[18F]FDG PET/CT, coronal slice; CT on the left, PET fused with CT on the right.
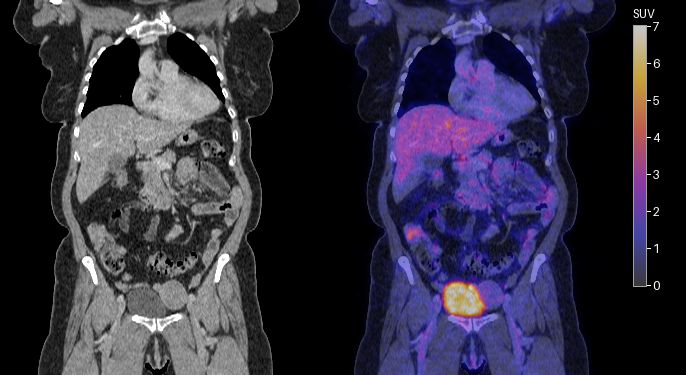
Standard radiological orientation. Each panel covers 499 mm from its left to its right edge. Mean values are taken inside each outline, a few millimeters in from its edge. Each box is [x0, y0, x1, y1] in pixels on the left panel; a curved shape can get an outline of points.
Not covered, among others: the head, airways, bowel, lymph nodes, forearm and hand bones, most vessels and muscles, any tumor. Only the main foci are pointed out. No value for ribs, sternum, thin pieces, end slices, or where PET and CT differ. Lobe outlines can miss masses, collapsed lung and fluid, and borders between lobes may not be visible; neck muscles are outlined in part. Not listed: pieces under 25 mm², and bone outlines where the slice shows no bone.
The plane lies in the middle of the trunk.
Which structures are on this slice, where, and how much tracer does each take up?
Bladder, [128, 289, 165, 316], peak above the display maximum of SUV 7. Gallbladder [108, 154, 126, 171]: mean SUV 1.0. Liver [76, 105, 189, 201]: mean SUV 2.5. Lower lobe of the right lung at [82, 114, 84, 117]. Middle lobe of the right lung, [82, 81, 133, 113], mean SUV 0.5. Upper lobe of the left lung outline 173,34 182,34 188,37 190,41 193,41 205,52 205,55 213,64 215,74 219,79 219,89 224,97 224,102 220,100 210,85 184,70 179,63 176,63 167,46 167,41: mean SUV 0.5. Upper lobe of the right lung [89, 39, 138, 81]: mean SUV 0.5. Pancreas [141, 161, 165, 196] and [158, 150, 175, 164]: mean SUV 1.7. The stomach with its contents is at [176, 129, 197, 145], mean SUV 1.6. Heart muscle [175, 81, 218, 117]: mean SUV 1.2. The right atrium is at [131, 79, 151, 113], mean SUV 1.1. Left ventricle, [188, 88, 213, 113], mean SUV 1.4. Right ventricle, [152, 73, 193, 121], mean SUV 1.8. Aorta [138, 49, 158, 89]: mean SUV 1.8. Left external iliac or femoral artery: [189, 292, 194, 299]. Right external iliac or femoral artery at [117, 294, 123, 301]. Left external iliac or femoral vein: [187, 298, 195, 323]. Right external iliac or femoral vein at [115, 300, 125, 325]. Portal or splenic vein at [152, 157, 171, 170] and [135, 137, 140, 140]. Pulmonary artery, [159, 60, 177, 74], mean SUV 1.9. Left gluteus medius at [227, 279, 236, 295]. Left gluteus minimus at [220, 268, 228, 293]. Right gluteus minimus: [84, 270, 89, 291]. Left iliopsoas muscle [195, 262, 218, 331]: mean SUV 1.0. Right iliopsoas muscle, [91, 272, 116, 333], mean SUV 0.9. Left pubis, [158, 313, 180, 331], mean SUV 1.6. The left iliac bone is at outline 223,253 228,255 228,260 223,264 220,270 219,278 216,282 214,277 217,273 217,264 219,263 219,257, mean SUV 1.3. Right pubis, [132, 315, 155, 331], mean SUV 2.1. Right iliac bone [82, 257, 96, 284]: mean SUV 1.4. Left clavicle: [160, 11, 168, 23]. Right clavicle at [134, 15, 137, 20]. Right humerus: [49, 0, 61, 3]. The sternum is at [136, 19, 165, 36]. Right ribs: [115, 37, 122, 44] and [98, 47, 104, 55] and [89, 58, 95, 66] and [85, 73, 90, 80] and [82, 86, 87, 93] and [78, 103, 83, 113] and [74, 127, 78, 136] and [74, 152, 78, 160]. Left ribs: [173, 26, 175, 29] and [186, 34, 193, 40] and [200, 45, 205, 51] and [211, 56, 216, 65] and [217, 71, 222, 80] and [222, 88, 226, 96] and [228, 107, 234, 117] and [233, 131, 237, 140] and [229, 156, 234, 164].
On PET there is increased uptake at [127, 281, 168, 316], in or next to the bladder (peak above the display maximum of SUV 7).